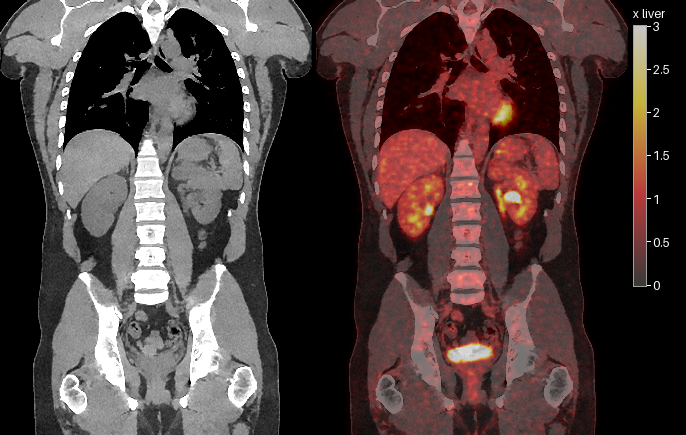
[18F]FDG PET/CT, coronal slice; CT on the left, PET fused with CT on the right.
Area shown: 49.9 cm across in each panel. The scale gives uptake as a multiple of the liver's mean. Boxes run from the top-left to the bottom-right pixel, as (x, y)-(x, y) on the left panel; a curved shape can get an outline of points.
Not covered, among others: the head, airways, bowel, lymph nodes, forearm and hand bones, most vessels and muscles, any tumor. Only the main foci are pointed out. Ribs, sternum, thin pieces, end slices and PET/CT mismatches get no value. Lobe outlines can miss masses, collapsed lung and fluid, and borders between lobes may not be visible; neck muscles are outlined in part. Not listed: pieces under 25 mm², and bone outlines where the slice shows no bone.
The plane lies in the middle of the trunk.
Structures:
- Right adrenal: (121, 164)-(128, 171)
- Left kidney: (173, 164)-(221, 223); about 1.3 x liver
- Right kidney: (81, 175)-(126, 235); about 1.3 x liver
- Liver: (62, 129)-(131, 208); here 1.0 times the whole liver's mean
- Lower lobe of the left lung: (172, 96)-(242, 148); about 0.3 x liver
- Lower lobe of the right lung: (63, 74)-(148, 151); about 0.3 x liver
- Middle lobe of the right lung: (94, 75)-(118, 80)
- Upper lobe of the left lung: (168, 7)-(242, 106); about 0.3 x liver
- Upper lobe of the right lung: (75, 10)-(150, 75); about 0.2 x liver
- Pancreas: (215, 175)-(219, 181)
- Spleen: (207, 134)-(242, 189); about 0.8 x liver
- Stomach with its contents: (178, 136)-(211, 160); about 1.0 x liver
- Heart muscle: (185, 101)-(191, 113); up to 2.8 x liver
- Left atrium: (143, 79)-(181, 111); about 0.8 x liver
- Aorta: (156, 117)-(172, 159) and (164, 40)-(181, 55); about 0.8 x liver
- Portal or splenic vein: (218, 167)-(221, 170)
- Pulmonary artery: (172, 57)-(187, 70); about 0.7 x liver
- Left gluteus maximus: (233, 424)-(246, 434) and (249, 324)-(254, 350); about 0.3 x liver
- Right gluteus maximus: (54, 352)-(62, 371); about 0.2 x liver
- Left gluteus medius: (216, 271)-(255, 363); about 0.2 x liver
- Right gluteus medius: (56, 279)-(90, 375); about 0.2 x liver
- Left gluteus minimus: outline (213, 310) (215, 310) (215, 319) (218, 321) (226, 339) (231, 360) (225, 358) (223, 350) (218, 344) (218, 337) (213, 323); about 0.3 x liver
- Right gluteus minimus: outline (94, 319) (96, 321) (96, 340) (93, 346) (93, 356) (87, 368) (82, 369) (88, 353)
- Left psoas muscle: (165, 189)-(190, 285); about 0.2 x liver
- Left iliopsoas muscle: (191, 275)-(213, 300); about 0.1 x liver
- Right psoas muscle: (112, 189)-(134, 284); about 0.2 x liver
- Right iliopsoas muscle: (92, 277)-(114, 303); about 0.3 x liver
- Left iliac bone and acetabulum: outline (219, 262) (225, 265) (225, 269) (221, 276) (219, 289) (209, 309) (209, 320) (218, 346) (213, 353) (203, 357) (201, 361) (206, 367) (207, 373) (198, 376) (192, 384) (190, 362) (193, 332) (190, 324) (190, 314) (194, 307) (202, 305) (210, 298) (216, 285) (216, 266); about 0.3 x liver
- Left ischiopubic ramus and ischium: (179, 395)-(186, 406)
- Right iliac bone and acetabulum: outline (82, 271) (86, 272) (90, 288) (97, 301) (105, 307) (111, 307) (115, 314) (117, 320) (115, 343) (123, 376) (122, 388) (120, 385) (107, 380) (104, 367) (95, 358) (94, 347) (98, 335) (98, 314) (85, 284) (77, 275); about 0.4 x liver
- Right ischiopubic ramus and ischium: (129, 397)-(137, 408)
- Sacrum: (133, 291)-(167, 303); about 0.6 x liver
- Left femur: (226, 366)-(256, 408) and (199, 349)-(221, 373); about 0.1 x liver
- Right femur: (60, 374)-(86, 414) and (94, 359)-(108, 375); about 0.1 x liver
- Left scapula: outline (233, 0) (249, 0) (247, 15) (250, 21) (256, 22) (256, 29) (247, 28) (243, 7) (238, 4) (237, 1)
- Right scapula: outline (60, 0) (64, 0) (69, 6) (79, 5) (73, 6) (64, 16) (59, 43) (53, 44) (51, 37) (60, 30) (61, 20) (65, 11) (65, 6) and (81, 0)-(98, 4)
- Vertebrae (parts of 10 levels): (141, 0)-(151, 6) and (157, 0)-(169, 5) and (140, 6)-(165, 26) and (147, 27)-(159, 39) and (138, 141)-(153, 153) and (135, 156)-(160, 174) and (133, 179)-(164, 196) and (135, 201)-(165, 219) and (136, 224)-(165, 241) and (135, 246)-(164, 264) and (132, 269)-(168, 289); about 0.8 x liver
- Right ribs: (122, 5)-(134, 13) and (84, 22)-(100, 35) and (73, 52)-(79, 59) and (65, 71)-(72, 81) and (62, 87)-(67, 94) and (61, 101)-(67, 109) and (59, 116)-(64, 128) and (59, 132)-(62, 146) and (56, 155)-(60, 169) and (59, 181)-(62, 194) and (66, 211)-(69, 218)
- Left ribs: (165, 9)-(174, 19) and (216, 25)-(227, 34) and (232, 52)-(238, 59) and (237, 69)-(243, 78) and (242, 86)-(248, 93) and (244, 101)-(248, 110) and (243, 117)-(248, 130) and (243, 137)-(248, 154) and (244, 161)-(248, 174) and (240, 192)-(243, 203)
On PET there is increased uptake at (180, 189)-(187, 209), (188, 191)-(204, 203) and (202, 207)-(207, 214), in or next to the left kidney (highest among them: peak above the display maximum of 3 x liver). Increased uptake in or close to the right kidney lies at (94, 215)-(101, 220), (108, 204)-(115, 214) and (110, 185)-(113, 188); brightest of these: peak above the display maximum of 3 x liver.
Further areas of uptake in the abdomen or pelvis: (132, 344)-(174, 361); peak above the display maximum of 3 x liver.